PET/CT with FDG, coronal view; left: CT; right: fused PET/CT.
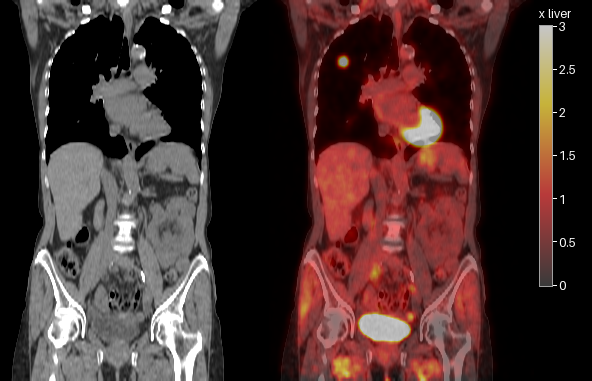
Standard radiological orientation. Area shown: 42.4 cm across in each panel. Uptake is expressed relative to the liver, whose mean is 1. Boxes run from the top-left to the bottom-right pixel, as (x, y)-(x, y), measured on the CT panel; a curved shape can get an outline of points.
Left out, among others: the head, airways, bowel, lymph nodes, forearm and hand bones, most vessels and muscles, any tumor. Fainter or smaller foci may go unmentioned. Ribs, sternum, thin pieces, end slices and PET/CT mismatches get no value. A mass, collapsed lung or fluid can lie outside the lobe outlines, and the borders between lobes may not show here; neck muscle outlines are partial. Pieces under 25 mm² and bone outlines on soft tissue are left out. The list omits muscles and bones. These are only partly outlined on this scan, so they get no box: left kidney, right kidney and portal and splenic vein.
The plane lies in the middle of the trunk.
[{"structure": "left adrenal gland", "location": "(143, 172)-(148, 174)"}, {"structure": "urinary bladder", "location": "(89, 312)-(138, 339)", "uptake": "peak over 3 x liver, where the scale ends"}, {"structure": "liver", "location": "(48, 141)-(103, 239)", "uptake": "mean uptake on this slice 1.0 times the whole liver's mean"}, {"structure": "left lower lobe", "location": "(163, 87)-(201, 165) and (135, 144)-(150, 158)", "uptake": "mean uptake 0.3 times the liver's"}, {"structure": "right lower lobe", "location": "(45, 100)-(125, 161)", "uptake": "mean uptake 0.2 times the liver's"}, {"structure": "right middle lobe", "location": "(49, 91)-(101, 111)"}, {"structure": "left upper lobe", "location": "(134, 19)-(200, 105)", "uptake": "mean uptake 0.2 times the liver's"}, {"structure": "right upper lobe", "location": "(49, 16)-(123, 96)", "uptake": "mean uptake 0.2 times the liver's"}, {"structure": "pancreas", "location": "(168, 175)-(178, 180)"}, {"structure": "spleen", "location": "(163, 141)-(198, 183)", "uptake": "mean uptake 0.9 times the liver's"}, {"structure": "stomach", "location": "outline (151, 150) (149, 161) (151, 162) (152, 166) (160, 166) (160, 168) (162, 169) (167, 159) (167, 165) (165, 166) (164, 171) (151, 171) (150, 168) (147, 168) (148, 156)"}, {"structure": "myocardium", "location": "(137, 109)-(170, 140)", "uptake": "peak over 3 x liver, where the scale ends"}, {"structure": "left atrium", "location": "(108, 97)-(147, 130)", "uptake": "mean uptake 0.9 times the liver's"}, {"structure": "right atrium", "location": "(111, 125)-(118, 130)"}, {"structure": "left ventricle", "location": "(140, 116)-(161, 133)", "uptake": "mean uptake 2.9 times the liver's"}, {"structure": "aorta", "location": "(122, 153)-(138, 199) and (132, 47)-(144, 55)", "uptake": "mean uptake 0.9 times the liver's"}, {"structure": "left iliac artery", "location": "(133, 265)-(144, 280)"}, {"structure": "left iliac vein", "location": "(112, 253)-(131, 271) and (144, 287)-(151, 305)"}, {"structure": "right iliac vein", "location": "outline (104, 250) (108, 250) (111, 255) (109, 261) (105, 265) (104, 271) (96, 281) (95, 286) (92, 286) (98, 274)"}, {"structure": "inferior vena cava", "location": "(101, 169)-(117, 239) and (111, 131)-(118, 136)"}, {"structure": "pulmonary artery", "location": "(97, 81)-(133, 96) and (134, 69)-(150, 83)", "uptake": "mean uptake 0.8 times the liver's"}]
Focal uptake in the right lung field, in or next to the right upper lobe, at (69, 56)-(79, 68): peak over 3 x liver, where the scale ends. A focus of increased uptake lies in the right thigh, at (73, 369)-(79, 377); peak uptake 2.6 times the liver's mean. A focus of increased uptake lies in the chest, near the midline, next to the right lower lobe, at (125, 137)-(130, 143); peak uptake 1.5 times the liver's mean.
There is increased uptake at (67, 362)-(70, 364) (peak uptake 2.1 times the liver's mean).